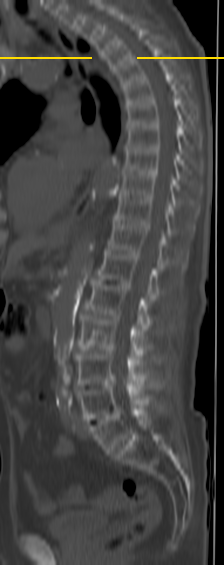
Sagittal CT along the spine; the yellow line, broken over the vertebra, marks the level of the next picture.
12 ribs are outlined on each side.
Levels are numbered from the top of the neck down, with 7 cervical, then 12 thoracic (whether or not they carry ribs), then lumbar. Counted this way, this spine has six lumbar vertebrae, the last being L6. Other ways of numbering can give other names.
The line crosses the T4 vertebral body.
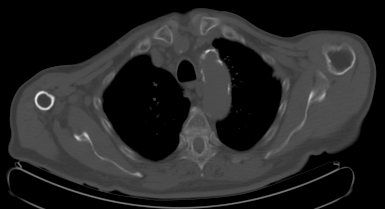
Transverse CT slice, bone window.
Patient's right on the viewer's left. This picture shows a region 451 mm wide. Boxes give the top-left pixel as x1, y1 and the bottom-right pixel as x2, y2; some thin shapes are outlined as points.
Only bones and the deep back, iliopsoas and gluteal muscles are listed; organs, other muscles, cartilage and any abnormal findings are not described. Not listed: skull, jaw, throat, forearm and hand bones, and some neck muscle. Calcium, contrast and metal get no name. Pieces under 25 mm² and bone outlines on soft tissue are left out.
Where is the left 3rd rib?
At x1=283 y1=79 x2=288 y2=90.
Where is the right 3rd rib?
At x1=94 y1=97 x2=100 y2=109.
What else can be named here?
Right 2nd rib: x1=103 y1=72 x2=113 y2=84
Right scapula: outline 83,132 88,135 93,148 100,156 115,162 128,171 138,172 141,175 130,174 112,162 100,158 88,142 81,142 75,137 75,135
Left scapula: outline 320,72 328,84 323,98 309,105 302,128 292,135 282,148 266,157 267,153 278,148 303,120 309,94 323,81
Left humerus: x1=323 y1=44 x2=355 y2=74
Right clavicle: x1=153 y1=25 x2=172 y2=42
Right deep back muscles: x1=171 y1=160 x2=197 y2=177
Left deep back muscles: x1=206 y1=156 x2=230 y2=175
T4 vertebra: x1=183 y1=109 x2=210 y2=135
Left 5th rib: x1=264 y1=127 x2=276 y2=142 and x1=210 y1=133 x2=220 y2=145
Right 1st rib: x1=131 y1=40 x2=149 y2=55
Right humerus: x1=34 y1=90 x2=54 y2=110
Sternum: x1=193 y1=15 x2=199 y2=22 and x1=169 y1=20 x2=176 y2=27
Left 1st rib: x1=222 y1=28 x2=244 y2=43
Left clavicle: x1=199 y1=16 x2=220 y2=34
Right 4th rib: x1=102 y1=119 x2=110 y2=134
Left 4th rib: x1=279 y1=101 x2=285 y2=115
Right 5th rib: x1=120 y1=146 x2=134 y2=159 and x1=178 y1=135 x2=184 y2=148
Left 2nd rib: x1=262 y1=54 x2=274 y2=64
Part of T5: x1=179 y1=135 x2=217 y2=168